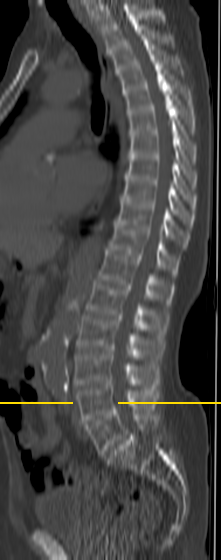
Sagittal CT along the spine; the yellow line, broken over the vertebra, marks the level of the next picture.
Level: L4.
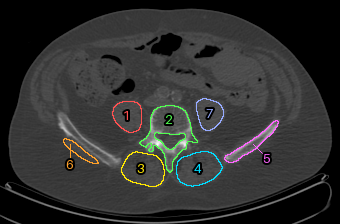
Axial CT, bone window.
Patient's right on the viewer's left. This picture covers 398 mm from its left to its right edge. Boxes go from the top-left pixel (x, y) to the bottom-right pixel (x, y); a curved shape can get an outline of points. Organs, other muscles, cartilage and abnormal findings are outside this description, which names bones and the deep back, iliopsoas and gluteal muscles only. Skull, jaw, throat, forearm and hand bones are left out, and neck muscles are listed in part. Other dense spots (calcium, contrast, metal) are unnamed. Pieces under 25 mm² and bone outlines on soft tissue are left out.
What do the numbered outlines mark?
1: right psoas
2: L4 vertebra
3: right deep back muscles
4: left deep back muscles
5: left ilium
6: right gluteus medius
7: left psoas
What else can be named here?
Right ilium: outline (58, 112) (65, 114) (85, 139) (119, 159) (118, 165) (113, 167) (106, 164) (68, 135) (58, 124)